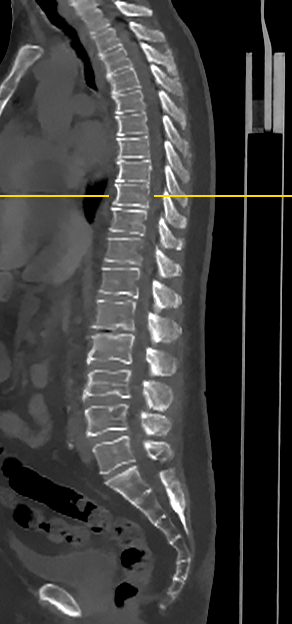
The yellow line on this side view shows where the following axial slice lies.
The slice is at T9.
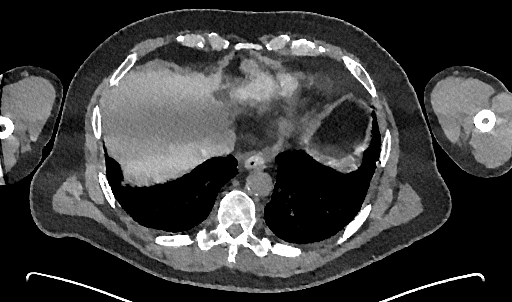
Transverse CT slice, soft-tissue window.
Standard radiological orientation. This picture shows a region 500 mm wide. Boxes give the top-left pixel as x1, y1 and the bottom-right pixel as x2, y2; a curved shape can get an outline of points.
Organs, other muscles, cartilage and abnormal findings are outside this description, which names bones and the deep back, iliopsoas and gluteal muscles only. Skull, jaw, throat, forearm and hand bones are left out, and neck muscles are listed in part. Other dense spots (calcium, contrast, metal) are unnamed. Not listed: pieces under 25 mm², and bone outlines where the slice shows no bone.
Anatomy:
Part of T8: x1=227 y1=248 x2=235 y2=261
T9 vertebra: x1=198 y1=191 x2=266 y2=256
Left 6th rib: outline 347,57 364,69 373,84 376,97 372,96 352,73 344,60
Left 7th rib: x1=380 y1=132 x2=390 y2=166
Left 8th rib: outline 368,206 370,208 367,216 359,227 350,236 335,245 341,239 349,224
Left 9th rib: x1=262 y1=239 x2=301 y2=256
Right 6th rib: x1=109 y1=55 x2=133 y2=85
Right 7th rib: x1=92 y1=107 x2=100 y2=139
Right 8th rib: x1=100 y1=175 x2=116 y2=210
Right 9th rib: x1=154 y1=231 x2=205 y2=245
Sternum: x1=237 y1=44 x2=245 y2=47
Left humerus: x1=474 y1=108 x2=496 y2=132
Right humerus: x1=0 y1=117 x2=13 y2=138
Left deep back muscles: x1=237 y1=249 x2=290 y2=274
Right deep back muscles: x1=171 y1=246 x2=227 y2=267